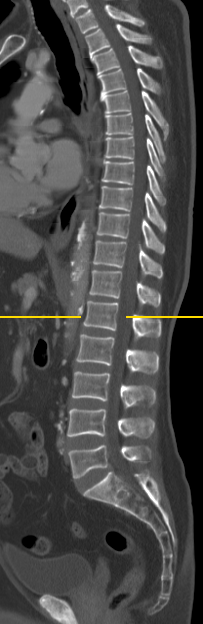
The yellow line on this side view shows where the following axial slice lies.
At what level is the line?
The line crosses the L1 vertebral body.
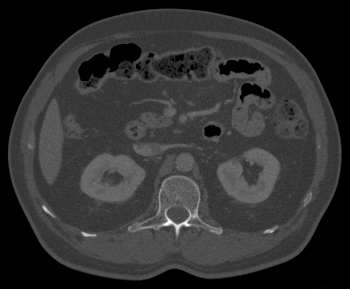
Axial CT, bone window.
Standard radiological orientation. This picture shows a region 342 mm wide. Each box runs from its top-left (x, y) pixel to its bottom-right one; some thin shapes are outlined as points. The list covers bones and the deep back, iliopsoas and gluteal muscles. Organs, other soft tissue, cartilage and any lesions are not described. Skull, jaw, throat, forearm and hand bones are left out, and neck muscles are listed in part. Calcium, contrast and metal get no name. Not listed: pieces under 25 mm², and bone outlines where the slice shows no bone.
The L1 vertebra is at outline (170, 176) (186, 176) (195, 182) (200, 191) (196, 215) (205, 224) (220, 227) (220, 234) (204, 227) (181, 226) (176, 235) (172, 224) (158, 229) (128, 230) (130, 225) (140, 224) (156, 214) (159, 190) (162, 182). Left rib 11: (304, 191) to (310, 206). The left rib 12 is at (264, 225) to (277, 232). The right rib 11 is at (42, 205) to (55, 217). Right rib 12: (80, 231) to (96, 235). Left paraspinal muscles: (181, 231) to (258, 261). The right paraspinal muscles are at (88, 231) to (170, 260).